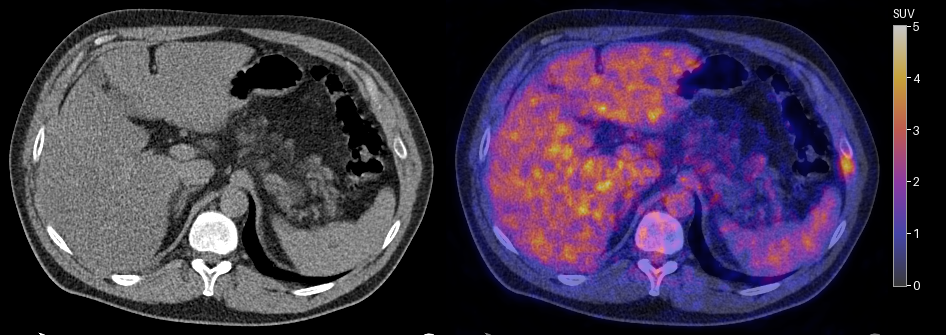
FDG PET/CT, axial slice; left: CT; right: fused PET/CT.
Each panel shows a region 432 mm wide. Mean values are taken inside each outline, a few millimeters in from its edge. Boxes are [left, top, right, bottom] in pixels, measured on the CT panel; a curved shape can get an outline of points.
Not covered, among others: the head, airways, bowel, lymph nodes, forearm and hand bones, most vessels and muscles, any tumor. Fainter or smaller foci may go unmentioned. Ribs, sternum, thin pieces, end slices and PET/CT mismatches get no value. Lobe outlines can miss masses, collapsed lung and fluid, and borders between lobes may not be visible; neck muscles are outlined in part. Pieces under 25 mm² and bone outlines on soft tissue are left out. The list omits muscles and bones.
Lower chest and upper abdomen.
On this slice:
- Right adrenal: [170, 187, 198, 216]
- Gallbladder: [110, 88, 134, 112]
- Liver: [39, 42, 254, 269]; mean SUV 2.6
- Lower lobe of the left lung: outline 252,200 252,227 257,243 273,267 301,277 338,276 315,283 282,280 258,269 242,239
- Pancreas: [309, 156, 332, 178] and [322, 187, 335, 212] and [238, 130, 258, 143]
- Spleen: [273, 188, 395, 275]; mean SUV 1.9
- Stomach with its contents: [227, 53, 304, 109] and [265, 176, 300, 206]; mean SUV 0.7
- Aorta: [219, 188, 248, 216]; mean SUV 2.1
- IVC: [179, 160, 214, 184]; mean SUV 2.6
- Portal or splenic vein: [169, 144, 195, 159] and [312, 207, 318, 215]; mean SUV 2.3